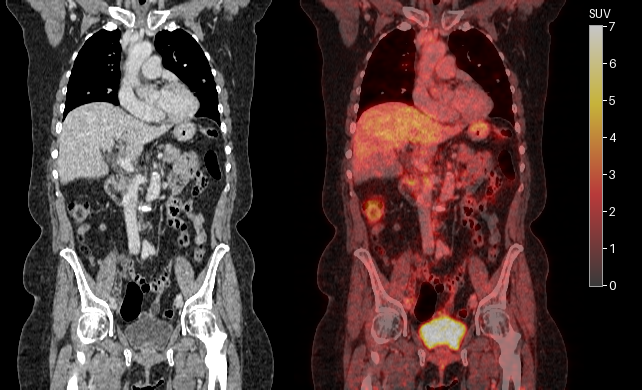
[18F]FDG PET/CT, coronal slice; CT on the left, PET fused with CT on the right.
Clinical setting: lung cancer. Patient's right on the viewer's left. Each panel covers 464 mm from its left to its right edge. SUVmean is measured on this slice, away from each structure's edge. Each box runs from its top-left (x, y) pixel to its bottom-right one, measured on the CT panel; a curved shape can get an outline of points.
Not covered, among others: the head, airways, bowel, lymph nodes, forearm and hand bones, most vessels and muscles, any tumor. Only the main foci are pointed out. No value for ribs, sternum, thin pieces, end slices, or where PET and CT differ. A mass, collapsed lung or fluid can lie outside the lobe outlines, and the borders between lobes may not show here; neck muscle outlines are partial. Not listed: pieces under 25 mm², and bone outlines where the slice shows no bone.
The plane lies in the middle of the trunk.
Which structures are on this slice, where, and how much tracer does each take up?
Urinary bladder, (125, 319) to (171, 350), peak above SUV 7, the top of the scale. Liver, (57, 103) to (169, 183), SUVmean 2.9. The left lower lobe is at (195, 103) to (219, 123). Right lower lobe: outline (67, 99) (94, 100) (92, 102) (79, 104) (75, 108) (67, 111) (66, 115) (63, 117) (65, 101) and (114, 103) to (118, 104). Right middle lobe, (67, 79) to (118, 102), SUVmean 0.6. Left upper lobe (154, 30) to (216, 104): SUVmean 0.5. Right upper lobe (69, 30) to (120, 80): SUVmean 0.5. The pancreas is at (163, 144) to (179, 162) and (119, 178) to (125, 188), SUVmean 2.0. Stomach, (173, 122) to (195, 140), SUVmean 2.8. The left thyroid lobe is at (141, 0) to (152, 12). Right thyroid lobe at (132, 0) to (140, 12). Myocardium outline (170, 82) (184, 84) (198, 101) (197, 110) (186, 121) (165, 121) (158, 117) (156, 113) (157, 107) (165, 114) (178, 118) (179, 116) (184, 116) (191, 108) (191, 101) (184, 91) (181, 89) (166, 89): SUVmean 1.4. The right atrium is at (117, 86) to (155, 121), SUVmean 1.9. The left ventricle is at (156, 90) to (190, 117), SUVmean 2.0. Aorta, (126, 41) to (151, 85) and (145, 172) to (160, 201) and (142, 240) to (149, 246), SUVmean 1.9. Left common iliac artery: (148, 247) to (155, 254). The left iliac artery is at (176, 294) to (181, 299). Right common iliac artery at (140, 249) to (147, 258). The right iliac artery is at (109, 296) to (114, 301). Left external iliac or femoral vein at (173, 298) to (182, 306). Right iliac or femoral vein at (109, 302) to (116, 308). The inferior vena cava is at (124, 176) to (139, 248), SUVmean 1.5. Portal and splenic vein: (116, 156) to (132, 170) and (158, 152) to (162, 158) and (116, 133) to (119, 138). The pulmonary artery is at (140, 56) to (160, 78), SUVmean 2.1. Left gluteus medius (222, 257) to (238, 320): SUVmean 1.3. Right gluteus medius (51, 270) to (66, 323): SUVmean 1.2. Left gluteus minimus (215, 266) to (226, 321): SUVmean 1.1. Right gluteus minimus (65, 261) to (77, 314): SUVmean 1.1. Left iliopsoas (175, 257) to (210, 297): SUVmean 1.6. Right iliopsoas (81, 253) to (116, 301) and (83, 354) to (86, 363): SUVmean 1.6. The left ilium and acetabulum are at outline (219, 244) (225, 244) (228, 248) (216, 264) (213, 286) (210, 292) (211, 306) (208, 310) (196, 310) (186, 319) (185, 333) (183, 335) (181, 329) (182, 311) (190, 296) (200, 290) (205, 277) (208, 275) (213, 253), SUVmean 1.3. Left inferior pubic (ischiopubic) ramus: (166, 349) to (172, 365). Right ilium and acetabulum, outline (65, 247) (69, 247) (75, 253) (89, 290) (96, 298) (105, 302) (108, 306) (113, 319) (113, 335) (109, 335) (109, 326) (99, 316) (83, 314) (81, 310) (81, 292) (79, 291) (76, 274) (70, 262) (60, 254) (60, 251), SUVmean 1.3. Right inferior pubic (ischiopubic) ramus at (124, 349) to (130, 365). Left clavicle (147, 9) to (168, 29): SUVmean 1.1. Right clavicle (109, 7) to (133, 25): SUVmean 1.3. The left femur is at (186, 309) to (226, 389), SUVmean 0.8. Right femur (77, 313) to (106, 346) and (67, 373) to (77, 389) and (77, 351) to (83, 363): SUVmean 0.7. Vertebra: (142, 206) to (149, 211). Right ribs at (103, 22) to (115, 31) and (85, 34) to (91, 40) and (72, 52) to (77, 59) and (67, 71) to (70, 78) and (62, 88) to (66, 93) and (60, 103) to (64, 111) and (56, 122) to (61, 132) and (53, 150) to (56, 156) and (53, 169) to (56, 177). Left ribs: (167, 22) to (178, 31) and (192, 36) to (197, 42) and (205, 52) to (209, 59) and (211, 69) to (215, 76) and (216, 86) to (219, 93) and (217, 105) to (221, 111) and (220, 122) to (225, 130) and (225, 146) to (229, 153) and (226, 163) to (229, 170) and (224, 184) to (228, 190).